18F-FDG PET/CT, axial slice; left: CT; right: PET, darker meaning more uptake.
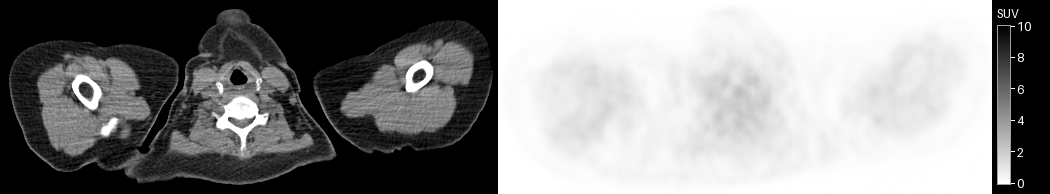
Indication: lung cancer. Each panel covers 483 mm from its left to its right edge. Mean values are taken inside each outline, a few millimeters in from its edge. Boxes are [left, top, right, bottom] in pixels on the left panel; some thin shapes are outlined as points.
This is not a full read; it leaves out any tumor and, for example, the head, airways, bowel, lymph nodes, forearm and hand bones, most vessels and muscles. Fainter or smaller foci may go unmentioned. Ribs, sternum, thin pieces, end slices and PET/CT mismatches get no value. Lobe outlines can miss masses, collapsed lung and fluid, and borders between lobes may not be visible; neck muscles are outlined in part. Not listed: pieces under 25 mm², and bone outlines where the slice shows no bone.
Middle of the neck.
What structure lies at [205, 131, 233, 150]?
Right deep back muscles (part), SUVmean 1.0.
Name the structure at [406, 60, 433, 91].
Left humerus, SUVmean 0.8.
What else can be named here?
Right humerus: [72, 74, 100, 108]; SUVmean 1.1
Cervical vertebrae (parts of two levels): [236, 97, 252, 105] and outline 234,100 245,106 253,103 258,109 253,116 226,117 236,128 247,128 257,115 267,114 264,124 254,125 245,134 244,147 242,138 232,128 217,127 217,118 213,114 222,117 225,106
Left deep back muscles (part): [250, 128, 272, 150]; SUVmean 1.1
Right scapula: [102, 120, 115, 134]